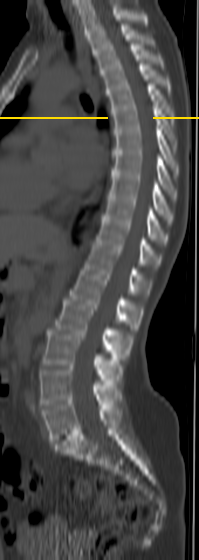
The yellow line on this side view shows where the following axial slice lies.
The slice is at T6.
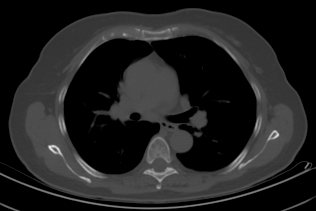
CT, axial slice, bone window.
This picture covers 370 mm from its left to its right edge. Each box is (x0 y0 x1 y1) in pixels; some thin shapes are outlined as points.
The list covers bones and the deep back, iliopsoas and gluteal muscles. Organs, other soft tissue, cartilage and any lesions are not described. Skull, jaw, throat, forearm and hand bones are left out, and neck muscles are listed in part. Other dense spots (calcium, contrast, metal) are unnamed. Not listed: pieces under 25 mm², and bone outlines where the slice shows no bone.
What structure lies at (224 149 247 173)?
Left 6th rib.
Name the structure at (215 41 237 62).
Left 3rd rib.
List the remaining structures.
Right scapula: (48 144 90 182)
Right deep back muscles: (129 176 154 188)
Sternum: (141 29 171 40)
Right 3rd rib: (79 38 104 65)
Left 4th rib: (251 83 260 100)
Right 5th rib: (59 117 65 135)
Left scapula: (238 130 278 168)
Part of T5: (157 184 160 188)
Left 5th rib: (254 116 260 136)
Left deep back muscles: (164 176 191 188)
Right 4th rib: (59 86 66 102)
T6 vertebra: (147 137 170 163) and (144 168 177 181)
Right 6th rib: (75 156 104 178)